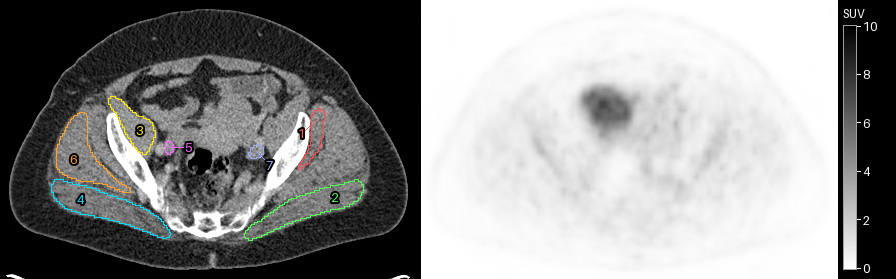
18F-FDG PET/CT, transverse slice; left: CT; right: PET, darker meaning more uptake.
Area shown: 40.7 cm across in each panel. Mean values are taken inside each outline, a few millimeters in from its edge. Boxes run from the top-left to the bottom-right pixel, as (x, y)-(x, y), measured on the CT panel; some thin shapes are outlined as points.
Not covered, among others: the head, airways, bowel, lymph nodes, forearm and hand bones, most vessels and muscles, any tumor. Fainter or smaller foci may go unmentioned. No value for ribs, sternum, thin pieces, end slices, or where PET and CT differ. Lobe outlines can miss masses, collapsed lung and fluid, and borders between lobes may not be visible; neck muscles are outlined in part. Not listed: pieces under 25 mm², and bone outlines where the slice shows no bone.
The slice passes through the pelvis.
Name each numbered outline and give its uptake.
1: left gluteus minimus, mean SUV 1.0
2: left gluteus maximus, mean SUV 0.5
3: right iliopsoas muscle, mean SUV 0.8
4: right gluteus maximus, mean SUV 0.6
5: right iliac vein
6: right gluteus medius, mean SUV 0.8
7: left iliac vein
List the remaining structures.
Left iliac artery: (256, 135)-(263, 146)
Right iliac artery: (156, 142)-(164, 154)
Left gluteus medius: (285, 108)-(361, 192); mean SUV 0.9
Right gluteus minimus: outline (94, 108) (103, 115) (107, 146) (123, 167) (124, 177) (110, 169) (94, 149) (91, 141) (91, 112); mean SUV 0.8
Left iliopsoas muscle: (262, 93)-(306, 147); mean SUV 0.8
Left iliac bone: (266, 112)-(310, 189) and (260, 197)-(264, 205); mean SUV 1.7
Right iliac bone: outline (109, 112) (116, 115) (119, 130) (147, 164) (154, 183) (161, 187) (159, 208) (152, 206) (148, 195) (129, 177) (112, 153) (106, 128); mean SUV 1.6
Sacrum: (166, 209)-(250, 237); mean SUV 0.8
Further areas of uptake in the abdomen or pelvis: (162, 89)-(210, 131); SUV up to 7.3 here.